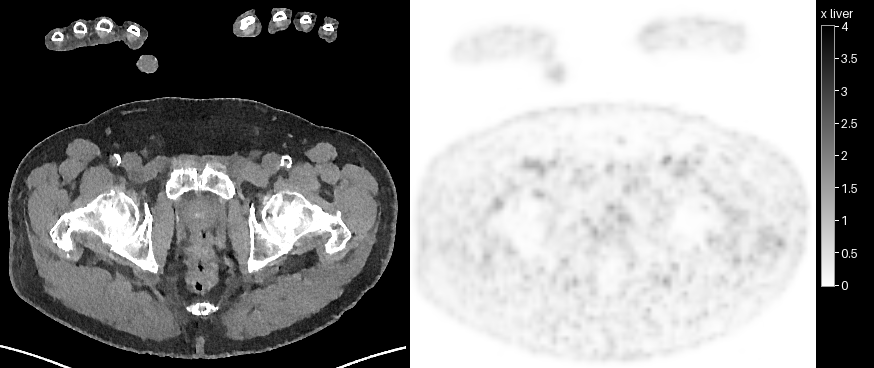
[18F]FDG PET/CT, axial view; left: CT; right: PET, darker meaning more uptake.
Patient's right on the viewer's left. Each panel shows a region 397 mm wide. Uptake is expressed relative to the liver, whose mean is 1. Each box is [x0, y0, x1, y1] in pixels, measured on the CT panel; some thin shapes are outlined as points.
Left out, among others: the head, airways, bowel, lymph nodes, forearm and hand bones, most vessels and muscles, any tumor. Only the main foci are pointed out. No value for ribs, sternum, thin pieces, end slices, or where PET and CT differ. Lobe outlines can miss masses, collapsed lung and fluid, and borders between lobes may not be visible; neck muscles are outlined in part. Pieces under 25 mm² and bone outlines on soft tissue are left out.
The slice passes through the pelvis.
The left femoral artery is at [280, 156, 292, 167]. Right femoral artery at [111, 154, 121, 164]. The left femoral vein is at [262, 154, 279, 173], mean uptake 0.8 times the liver's. Right femoral vein [123, 154, 141, 170]: mean uptake 0.8 times the liver's. Left gluteus maximus [226, 253, 362, 337]: mean uptake 0.3 times the liver's. Right gluteus maximus, [40, 256, 176, 338], mean uptake 0.3 times the liver's. Right gluteus medius [29, 204, 62, 253]: mean uptake 0.4 times the liver's. The left iliopsoas is at [289, 164, 321, 196], mean uptake 0.3 times the liver's. Right iliopsoas [82, 167, 114, 189]: mean uptake 0.3 times the liver's. The left hip bone around the acetabulum is at [247, 209, 292, 271], mean uptake 0.2 times the liver's. The left pubic bone is at [200, 164, 234, 199], mean uptake 0.5 times the liver's. Right hip bone around the acetabulum [107, 209, 156, 272]: mean uptake 0.2 times the liver's. Right pubic bone, [166, 167, 197, 199], mean uptake 0.4 times the liver's. The coccyx or lowest sacrum is at [189, 302, 214, 314]. Left femur [263, 192, 352, 255]: mean uptake 0.2 times the liver's. The right femur is at [49, 190, 137, 254], mean uptake 0.2 times the liver's.